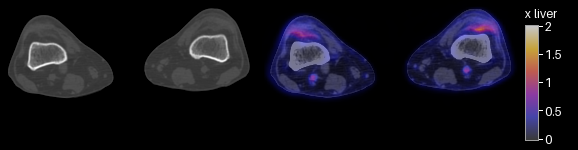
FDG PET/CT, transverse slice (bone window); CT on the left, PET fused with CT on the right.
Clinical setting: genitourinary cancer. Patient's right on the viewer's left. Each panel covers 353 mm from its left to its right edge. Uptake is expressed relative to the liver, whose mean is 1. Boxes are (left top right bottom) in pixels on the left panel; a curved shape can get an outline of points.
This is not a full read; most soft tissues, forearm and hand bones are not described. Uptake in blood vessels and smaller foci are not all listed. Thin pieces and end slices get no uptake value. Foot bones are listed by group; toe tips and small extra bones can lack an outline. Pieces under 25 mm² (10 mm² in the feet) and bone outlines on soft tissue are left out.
At or near the knees.
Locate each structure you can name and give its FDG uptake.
[{"structure": "left femur", "location": "(189 34 229 62)", "uptake": "mean uptake 0.1 times the liver's"}, {"structure": "right femur", "location": "(27 41 67 70)", "uptake": "mean uptake 0.1 times the liver's"}]
There is a focus of increased uptake in the left knee region, next to the left femur (peak uptake 1.3 times the liver's mean), at (211 25 230 31). A blood vessel, other physiologic uptake, inflammation or a lesion can look like this.